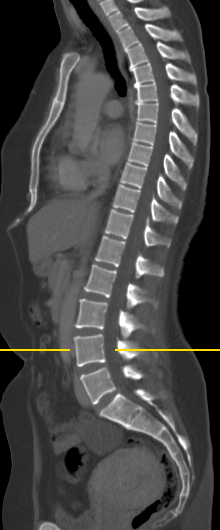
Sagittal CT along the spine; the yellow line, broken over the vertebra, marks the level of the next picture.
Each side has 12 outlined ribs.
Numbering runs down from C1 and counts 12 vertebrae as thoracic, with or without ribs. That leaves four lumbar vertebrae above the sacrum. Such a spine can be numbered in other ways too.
The line crosses the L3 vertebral body.
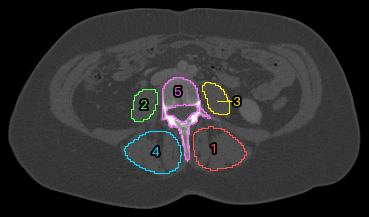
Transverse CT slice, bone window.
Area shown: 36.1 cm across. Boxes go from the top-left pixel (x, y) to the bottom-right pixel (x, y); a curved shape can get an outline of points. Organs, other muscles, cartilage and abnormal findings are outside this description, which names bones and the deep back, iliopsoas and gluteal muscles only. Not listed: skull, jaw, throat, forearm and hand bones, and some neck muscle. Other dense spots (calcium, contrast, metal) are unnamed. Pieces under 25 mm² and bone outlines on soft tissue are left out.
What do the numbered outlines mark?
1: left deep back muscles
2: right psoas
3: left psoas
4: right deep back muscles
5: L3 vertebra